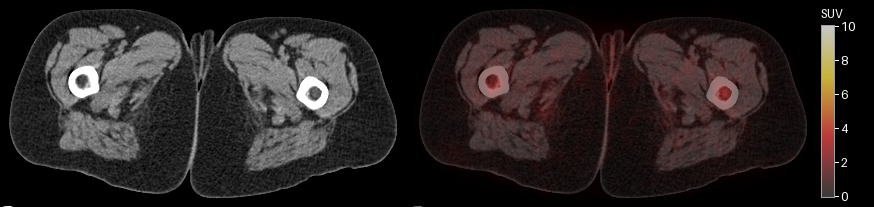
FDG PET/CT, axial view; CT on the left, PET fused with CT on the right.
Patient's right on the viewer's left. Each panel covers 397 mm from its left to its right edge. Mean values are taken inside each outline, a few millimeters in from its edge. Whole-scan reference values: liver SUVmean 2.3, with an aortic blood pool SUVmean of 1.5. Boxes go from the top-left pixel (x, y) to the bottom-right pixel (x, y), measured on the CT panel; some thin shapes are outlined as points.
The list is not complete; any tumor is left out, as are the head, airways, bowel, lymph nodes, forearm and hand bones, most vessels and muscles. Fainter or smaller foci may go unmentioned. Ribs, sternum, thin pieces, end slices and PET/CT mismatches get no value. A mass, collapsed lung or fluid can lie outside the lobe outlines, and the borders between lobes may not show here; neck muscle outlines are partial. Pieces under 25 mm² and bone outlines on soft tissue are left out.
Upper thighs.
Left gluteus maximus, (251, 121) to (326, 168), SUVmean about 0.6. Right gluteus maximus (62, 113) to (135, 157): SUVmean about 0.5. The left femur is at (296, 76) to (328, 109), SUVmean about 1.6. Right femur, (68, 66) to (99, 97), SUVmean about 1.5.